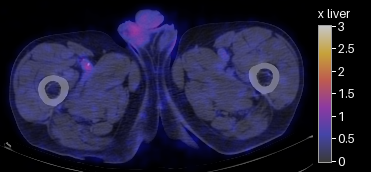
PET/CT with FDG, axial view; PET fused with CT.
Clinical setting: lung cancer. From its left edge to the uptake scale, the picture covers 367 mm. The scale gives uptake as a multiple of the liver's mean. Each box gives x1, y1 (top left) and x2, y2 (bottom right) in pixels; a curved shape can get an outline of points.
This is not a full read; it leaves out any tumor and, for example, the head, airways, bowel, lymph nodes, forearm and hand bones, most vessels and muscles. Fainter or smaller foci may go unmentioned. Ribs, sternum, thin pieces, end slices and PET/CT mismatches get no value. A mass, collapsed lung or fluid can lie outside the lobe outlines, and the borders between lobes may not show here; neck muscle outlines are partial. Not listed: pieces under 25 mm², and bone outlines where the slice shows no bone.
Level of the upper thighs, below the pelvic bones.
Anatomy and uptake:
Left gluteus maximus: x1=232 y1=106 x2=267 y2=137; mean uptake 0.2 times the liver's
Right gluteus maximus: x1=52 y1=117 x2=104 y2=147; mean uptake 0.2 times the liver's
Left femur: x1=249 y1=63 x2=279 y2=93; mean uptake 0.2 times the liver's
Right femur: x1=38 y1=75 x2=68 y2=105; mean uptake 0.2 times the liver's